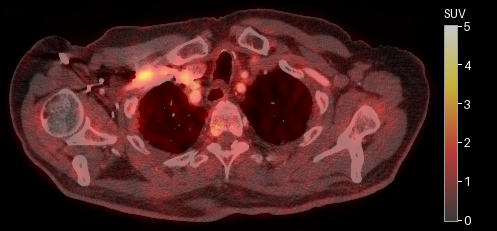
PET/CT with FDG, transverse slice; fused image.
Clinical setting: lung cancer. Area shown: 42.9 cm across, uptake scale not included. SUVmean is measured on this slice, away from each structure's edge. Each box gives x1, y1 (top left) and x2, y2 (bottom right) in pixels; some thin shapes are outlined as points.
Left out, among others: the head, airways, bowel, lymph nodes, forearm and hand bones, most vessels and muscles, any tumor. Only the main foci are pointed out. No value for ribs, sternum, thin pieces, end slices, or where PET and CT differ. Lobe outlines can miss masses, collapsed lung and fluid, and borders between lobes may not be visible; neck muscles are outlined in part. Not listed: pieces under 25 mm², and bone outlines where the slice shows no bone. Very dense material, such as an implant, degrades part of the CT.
Lower neck and top of the chest.
Outlined structures:
Left lower lobe: x1=260 y1=134 x2=286 y2=142
Left upper lobe: x1=242 y1=71 x2=312 y2=139; SUVmean 0.6
Right upper lobe: x1=139 y1=82 x2=206 y2=153; SUVmean 0.8
Left thyroid lobe: x1=218 y1=47 x2=229 y2=51
Left deep back muscles: x1=233 y1=154 x2=261 y2=181; SUVmean 0.9
Right deep back muscles: x1=191 y1=157 x2=221 y2=181; SUVmean 1.0
Left clavicle: x1=239 y1=29 x2=270 y2=53; SUVmean 0.8
Right clavicle: x1=166 y1=37 x2=207 y2=64; SUVmean 1.0
Right humerus: x1=40 y1=89 x2=85 y2=138; SUVmean 0.5
Left scapula: outline 363,106 376,112 379,125 361,139 363,162 360,180 356,182 351,178 351,159 345,150 325,155 317,163 312,161 337,144 339,135; SUVmean 1.0
Right scapula: x1=65 y1=116 x2=116 y2=148 and x1=72 y1=153 x2=90 y2=185 and x1=111 y1=148 x2=119 y2=155; SUVmean 1.0
Vertebrae (parts of three levels): x1=217 y1=102 x2=226 y2=105 and x1=210 y1=109 x2=241 y2=134 and outline 234,142 246,143 247,148 240,151 232,160 227,176 225,166 216,154 207,148 210,145 218,145 220,151 230,151 and x1=191 y1=154 x2=207 y2=165 and x1=251 y1=154 x2=261 y2=162; SUVmean 1.8
Right ribs: x1=151 y1=69 x2=169 y2=85 and x1=125 y1=99 x2=136 y2=116 and x1=128 y1=135 x2=147 y2=153 and x1=165 y1=151 x2=197 y2=165
Left ribs: x1=279 y1=62 x2=303 y2=78 and x1=316 y1=91 x2=327 y2=111 and x1=301 y1=126 x2=321 y2=145